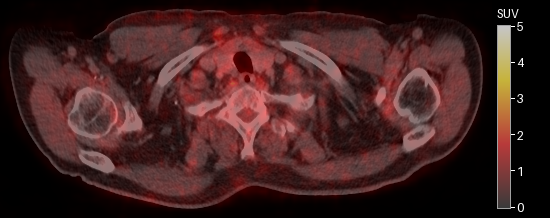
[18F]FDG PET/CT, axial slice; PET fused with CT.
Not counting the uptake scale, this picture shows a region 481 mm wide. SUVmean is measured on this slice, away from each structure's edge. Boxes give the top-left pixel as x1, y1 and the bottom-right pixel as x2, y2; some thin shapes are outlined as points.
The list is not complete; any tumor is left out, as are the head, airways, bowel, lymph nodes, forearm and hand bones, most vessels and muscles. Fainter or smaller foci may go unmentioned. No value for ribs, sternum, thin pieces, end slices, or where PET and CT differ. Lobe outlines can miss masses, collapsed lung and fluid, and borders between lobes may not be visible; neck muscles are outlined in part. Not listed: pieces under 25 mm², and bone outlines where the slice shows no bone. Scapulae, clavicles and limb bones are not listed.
Lower neck and top of the chest.
Left paraspinal muscles x1=255 y1=130 x2=284 y2=157: mean SUV 0.8. Right paraspinal muscles x1=211 y1=125 x2=240 y2=157: mean SUV 0.8. Vertebrae (parts of two levels) x1=215 y1=87 x2=268 y2=157 and x1=272 y1=119 x2=284 y2=135: mean SUV 1.2. Right rib: x1=189 y1=98 x2=225 y2=115. Left ribs at x1=268 y1=95 x2=313 y2=109 and x1=285 y1=122 x2=293 y2=131.